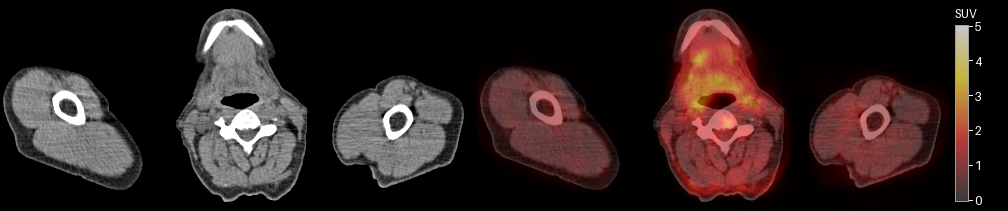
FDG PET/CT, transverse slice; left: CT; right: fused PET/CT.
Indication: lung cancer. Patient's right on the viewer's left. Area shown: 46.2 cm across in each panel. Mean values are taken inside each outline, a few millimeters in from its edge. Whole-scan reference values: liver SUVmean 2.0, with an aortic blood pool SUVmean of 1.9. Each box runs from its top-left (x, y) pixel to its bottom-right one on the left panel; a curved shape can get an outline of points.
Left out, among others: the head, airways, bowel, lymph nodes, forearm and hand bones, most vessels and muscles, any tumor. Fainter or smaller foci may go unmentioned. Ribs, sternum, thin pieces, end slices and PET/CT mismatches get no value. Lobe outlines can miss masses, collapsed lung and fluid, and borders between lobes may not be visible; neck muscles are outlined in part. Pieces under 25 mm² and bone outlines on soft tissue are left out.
Level of the middle cervical spine.
Left humerus, (383, 104) to (412, 139), SUVmean 0.8. Right humerus (53, 90) to (85, 125): SUVmean 0.9. Cervical vertebra, outline (241, 110) (250, 110) (259, 121) (254, 128) (234, 129) (237, 137) (246, 143) (261, 127) (276, 127) (271, 134) (258, 137) (251, 144) (250, 152) (236, 138) (224, 138) (220, 134) (221, 127) (215, 123) (222, 118) (223, 125) (230, 126), SUVmean 1.8.
There is a focus of increased uptake at the level of the middle of the neck, over 4 cm in front of the spine (peak SUV 3.4 in this picture), at (217, 52) to (228, 65). Focal uptake at the level of the middle of the neck, right of the midline, in front of the spine, at (213, 98) to (227, 109): peak SUV 3.4 in this picture. There is a focus of increased uptake at the level of the middle of the neck, near the midline, in front of the spine (peak SUV 3.1 in this picture), at (227, 75) to (262, 93). A focus of increased uptake lies at the level of the middle of the neck, left of the midline, in front of the spine, at (266, 96) to (275, 102); peak SUV 2.9 in this picture. A focus of increased uptake lies at the level of the middle of the neck, right of the midline, in front of the spine, at (218, 88) to (231, 95); peak SUV 2.8 in this picture.